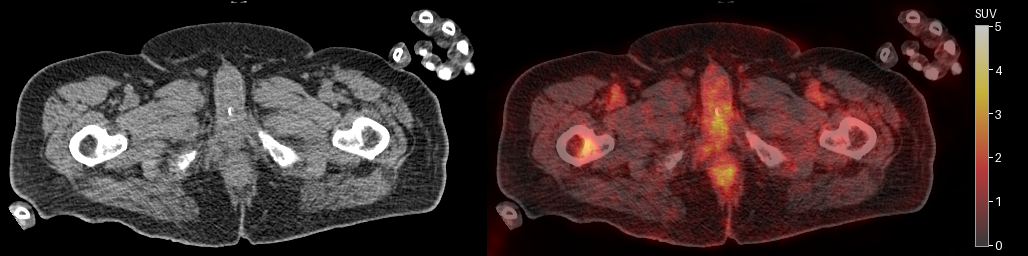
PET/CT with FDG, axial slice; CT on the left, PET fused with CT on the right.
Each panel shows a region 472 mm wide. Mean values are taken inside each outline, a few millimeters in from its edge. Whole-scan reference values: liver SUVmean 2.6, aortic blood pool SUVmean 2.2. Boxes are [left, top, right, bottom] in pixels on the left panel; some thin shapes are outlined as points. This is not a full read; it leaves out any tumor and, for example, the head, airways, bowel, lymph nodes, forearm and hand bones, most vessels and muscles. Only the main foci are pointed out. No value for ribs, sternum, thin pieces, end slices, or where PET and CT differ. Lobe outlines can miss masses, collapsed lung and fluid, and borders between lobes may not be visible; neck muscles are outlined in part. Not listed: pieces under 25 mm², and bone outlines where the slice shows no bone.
Pelvis.
| Structure | Location | Uptake |
|---|---|---|
| left gluteus maximus | [302, 171, 390, 210] | SUVmean about 0.5 |
| right gluteus maximus | [82, 177, 194, 219] | SUVmean about 0.6 |
| left inferior pubic (ischiopubic) ramus and ischium | [259, 129, 298, 167] | SUVmean about 0.9 |
| right ischium | [177, 151, 194, 170] | - |
| left femur | [333, 117, 389, 158] | SUVmean about 1.1 |
| right femur | [69, 125, 126, 166] | SUVmean about 1.6 |